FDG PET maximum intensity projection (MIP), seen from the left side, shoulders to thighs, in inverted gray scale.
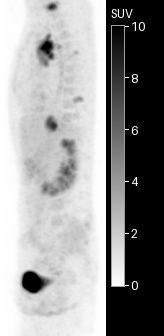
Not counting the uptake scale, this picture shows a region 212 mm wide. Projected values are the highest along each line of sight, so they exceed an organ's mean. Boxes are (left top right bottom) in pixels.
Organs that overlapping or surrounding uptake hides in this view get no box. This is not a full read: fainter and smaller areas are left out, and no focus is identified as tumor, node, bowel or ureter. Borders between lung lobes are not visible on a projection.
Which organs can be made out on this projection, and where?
[{"structure": "urinary bladder", "location": "(19 269 53 298)", "uptake": "peak above SUV 10, the top of the scale"}, {"structure": "kidney region", "location": "(35 130 82 203)", "uptake": "peak SUV 7.2 in this picture"}]
Increased uptake at the level of the chest covers (35 32 63 68) (peak above SUV 10, the top of the scale). There is a focus of increased uptake at the level of the lower neck (peak SUV 8.4 in this picture), at (43 0 59 12). A focus of increased uptake lies at the level of the chest, at (72 95 83 103); peak SUV 4.4 in this picture.
Further areas of uptake project over the abdomen or pelvis at (44 115 58 132); peak SUV 8.3 in this picture.